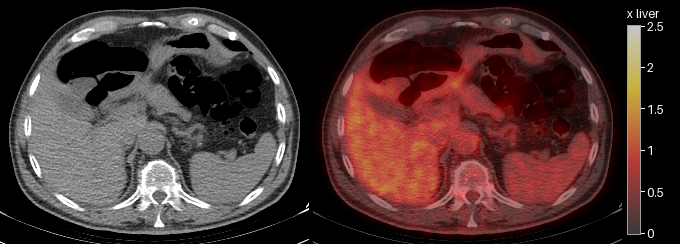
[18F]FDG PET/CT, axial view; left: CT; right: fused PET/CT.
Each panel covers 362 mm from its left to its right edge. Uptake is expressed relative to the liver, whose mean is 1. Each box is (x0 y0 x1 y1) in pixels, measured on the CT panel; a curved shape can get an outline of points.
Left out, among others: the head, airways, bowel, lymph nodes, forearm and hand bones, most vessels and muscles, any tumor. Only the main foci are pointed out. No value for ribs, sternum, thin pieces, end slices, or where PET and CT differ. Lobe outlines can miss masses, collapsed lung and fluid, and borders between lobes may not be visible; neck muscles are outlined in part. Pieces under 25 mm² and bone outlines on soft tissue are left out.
Abdominal level.
On this slice:
- Right adrenal gland: (123 152 124 163)
- Gallbladder: (57 79 92 118)
- Liver: (32 66 146 204); mean uptake on this slice 1.0 times the whole liver's mean
- Left upper lobe: (225 41 243 49)
- Pancreas: (142 84 186 115); mean uptake 0.6 times the liver's
- Spleen: (189 132 275 201); mean uptake 0.7 times the liver's
- Stomach: outline 196,32 204,33 213,41 213,54 206,56 199,53 175,53 140,86 124,91 116,90 120,80 127,78 123,75 147,73 148,54 157,39; mean uptake 0.3 times the liver's
- Aorta: (139 128 164 154); mean uptake 0.8 times the liver's
- Inferior vena cava: (118 129 136 147); mean uptake 0.7 times the liver's
- Portal and splenic vein: (110 104 138 118) and (225 150 236 159)
- Left deep back muscles: (164 206 210 224); mean uptake 0.3 times the liver's
- Right deep back muscles: (106 207 154 223); mean uptake 0.4 times the liver's
- Vertebrae (parts of two levels): (137 161 183 210) and (155 217 162 226); mean uptake 0.6 times the liver's
- Right ribs: (29 74 38 95) and (25 117 30 136) and (30 156 40 176) and (113 187 141 208) and (56 194 83 210)
- Left ribs: (268 68 279 84) and (278 104 284 122) and (276 144 284 163) and (178 187 210 207) and (240 188 262 205)